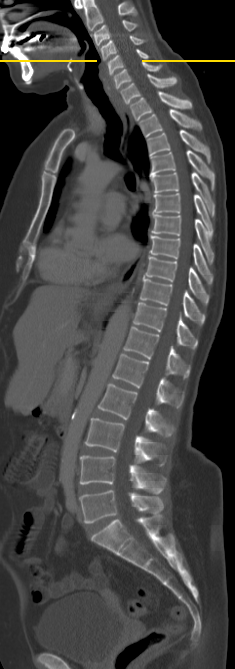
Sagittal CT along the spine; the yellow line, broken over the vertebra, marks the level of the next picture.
The line crosses the C5 vertebral body.
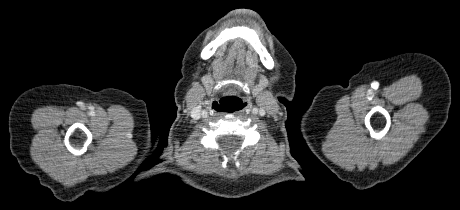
Axial CT, soft-tissue window.
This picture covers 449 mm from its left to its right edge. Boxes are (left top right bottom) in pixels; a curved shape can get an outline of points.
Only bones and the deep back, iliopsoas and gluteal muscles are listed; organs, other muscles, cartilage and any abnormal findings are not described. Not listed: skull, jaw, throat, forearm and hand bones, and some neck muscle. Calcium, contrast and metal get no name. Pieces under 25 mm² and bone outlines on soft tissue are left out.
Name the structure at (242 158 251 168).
Left paraspinal muscles (part).
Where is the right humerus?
At (65 123 91 155).
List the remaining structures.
C5: (203 119 259 145) and (202 138 216 146)
Right paraspinal muscles (part): (199 156 215 168)
Left humerus: (365 105 389 138)